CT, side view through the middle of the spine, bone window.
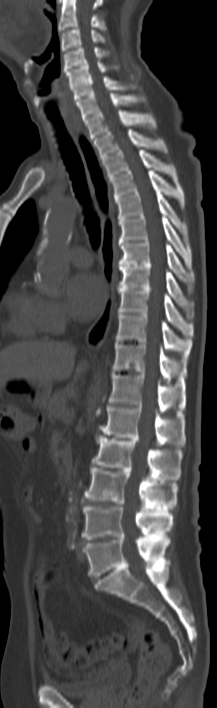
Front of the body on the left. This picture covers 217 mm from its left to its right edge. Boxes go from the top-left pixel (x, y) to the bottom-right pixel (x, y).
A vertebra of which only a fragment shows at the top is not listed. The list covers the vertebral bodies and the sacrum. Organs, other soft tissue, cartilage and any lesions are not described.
Vertebral bodies, top to bottom:
- C2: (59, 0) to (77, 29) (only partly shown)
- C3: (62, 30) to (80, 47)
- C4: (65, 51) to (85, 66)
- C5: (67, 66) to (89, 80)
- C6: (73, 81) to (92, 95)
- C7: (77, 98) to (97, 113)
- T1: (87, 115) to (106, 134)
- T2: (96, 135) to (115, 154)
- T3: (105, 155) to (125, 173)
- T4: (112, 174) to (134, 195)
- T5: (118, 195) to (142, 217)
- T6: (121, 219) to (147, 239)
- T7: (121, 243) to (148, 263)
- T8: (122, 267) to (150, 287)
- T9: (121, 291) to (148, 311)
- T10: (119, 318) to (145, 340)
- T11: (114, 345) to (145, 369)
- T12: (112, 375) to (144, 402)
- L1: (106, 408) to (139, 437)
- L2: (97, 440) to (133, 468)
- L3: (88, 468) to (127, 501)
- L4: (85, 507) to (122, 537)
- L5: (85, 540) to (122, 575)
- Sacrum and coccyx: (95, 561) to (195, 698)